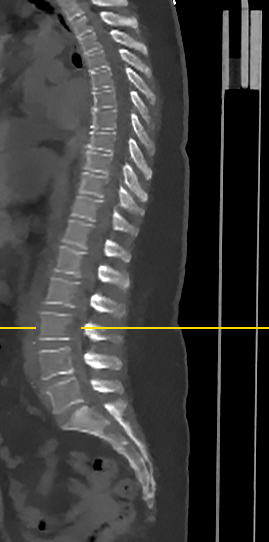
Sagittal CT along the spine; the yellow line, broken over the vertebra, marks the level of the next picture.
The slice is at L3.
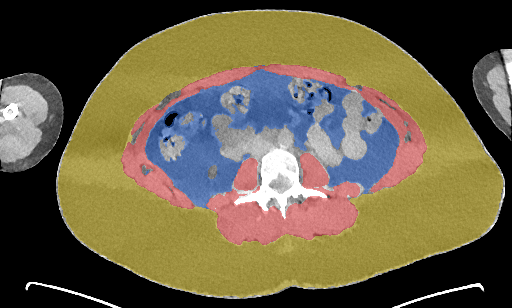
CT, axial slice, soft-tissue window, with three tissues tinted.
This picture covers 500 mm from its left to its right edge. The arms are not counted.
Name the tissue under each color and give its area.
Yellow: subcutaneous fat, 554 cm²
Red: skeletal muscle, 131 cm²
Blue: visceral fat, 134 cm²